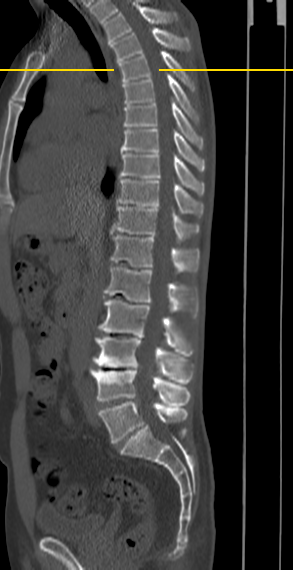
Sagittal CT along the spine; the yellow line, broken over the vertebra, marks the level of the next picture.
The slice is at T5.
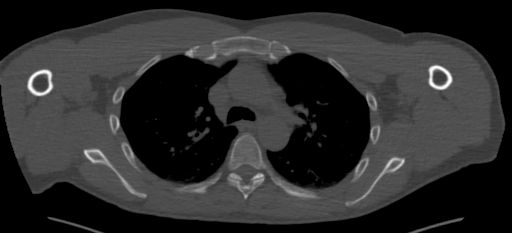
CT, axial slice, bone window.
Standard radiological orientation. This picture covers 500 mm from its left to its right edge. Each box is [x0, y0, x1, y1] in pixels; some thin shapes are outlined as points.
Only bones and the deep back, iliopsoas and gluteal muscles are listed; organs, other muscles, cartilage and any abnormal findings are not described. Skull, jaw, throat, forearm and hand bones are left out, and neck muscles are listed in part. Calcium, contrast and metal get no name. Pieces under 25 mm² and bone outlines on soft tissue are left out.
Labeled structures:
- T5 vertebra: [229, 134, 263, 169] and [228, 178, 263, 198]
- Part of T6: [229, 173, 240, 180] and [252, 173, 263, 180]
- Left 2nd rib: [328, 57, 347, 75]
- Left 3rd rib: [366, 93, 376, 109]
- Left 4th rib: [371, 125, 379, 143]
- Left 5th rib: [352, 158, 368, 181]
- Left 6th rib: outline 265,165 281,181 291,187 310,191 316,197 298,197 288,193 273,180 264,168
- Right 1st rib: [186, 47, 197, 56]
- Right 2nd rib: [137, 54, 159, 75]
- Right 3rd rib: [114, 87, 123, 103]
- Right 4th rib: [109, 114, 119, 133]
- Right 5th rib: [121, 142, 137, 167]
- Right 6th rib: [177, 176, 218, 192]
- Sternum: [211, 36, 271, 55]
- Left humerus: [428, 64, 452, 90]
- Right humerus: [27, 68, 53, 96]
- Left scapula: outline 393,156 403,158 402,165 397,170 383,175 363,198 347,205 346,202 357,199 369,188
- Right scapula: outline 85,148 99,149 129,185 145,196 131,193 109,167 91,162 84,153
- Left deep back muscles: [251, 187, 285, 209]
- Right deep back muscles: [208, 188, 240, 207]